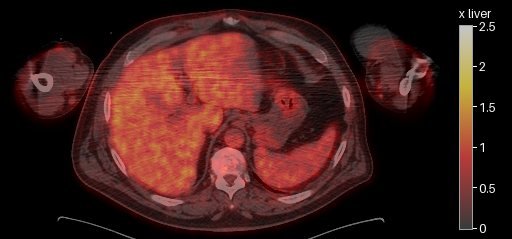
FDG PET/CT, transverse slice; PET fused with CT.
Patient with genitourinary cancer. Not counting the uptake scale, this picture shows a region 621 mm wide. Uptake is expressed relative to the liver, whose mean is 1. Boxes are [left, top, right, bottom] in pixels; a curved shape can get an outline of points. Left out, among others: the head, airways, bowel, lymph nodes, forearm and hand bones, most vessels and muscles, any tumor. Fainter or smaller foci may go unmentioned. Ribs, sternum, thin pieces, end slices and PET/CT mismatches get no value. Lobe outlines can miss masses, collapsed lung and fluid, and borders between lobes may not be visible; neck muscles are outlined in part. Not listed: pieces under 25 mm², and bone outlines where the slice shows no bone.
The slice passes through the abdomen.
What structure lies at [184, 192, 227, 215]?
Right deep back muscles, mean uptake 0.3 times the liver's.
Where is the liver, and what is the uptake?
At [111, 34, 264, 194]; mean uptake on this slice 1.0 times the whole liver's mean.
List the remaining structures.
Right humerus: [31, 73, 52, 91]; mean uptake 0.3 times the liver's
Left humerus: [399, 59, 427, 95]; mean uptake 0.3 times the liver's
Right ribs: [124, 51, 132, 65] and [104, 93, 110, 121] and [112, 150, 126, 175] and [211, 175, 214, 180] and [152, 195, 183, 205]
Left ribs: [317, 55, 327, 65] and [343, 88, 349, 107] and [333, 141, 344, 167] and [244, 173, 248, 181] and [277, 191, 310, 202]
Vertebrae (parts of two levels): [213, 148, 241, 171] and [216, 174, 225, 183] and [235, 176, 242, 183] and [216, 183, 243, 197]
Left deep back muscles: [235, 190, 272, 212]; mean uptake 0.3 times the liver's
Inferior vena cava: [203, 121, 212, 129]
Left lower lobe: [253, 174, 273, 191]
Stomach: [240, 89, 307, 148]; mean uptake 0.5 times the liver's
Spleen: [253, 128, 334, 186]; mean uptake 0.8 times the liver's
Portal and splenic vein: [181, 80, 195, 104] and [170, 115, 180, 120]
Aorta: [224, 129, 244, 147]; mean uptake 0.8 times the liver's